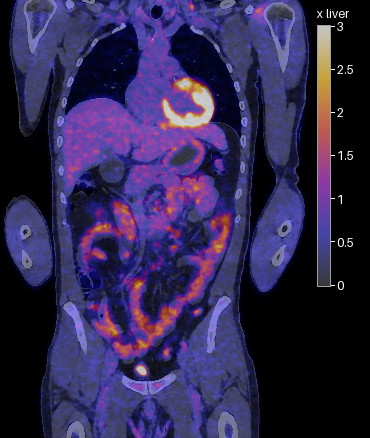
PET/CT with FDG, coronal reformat; fused image.
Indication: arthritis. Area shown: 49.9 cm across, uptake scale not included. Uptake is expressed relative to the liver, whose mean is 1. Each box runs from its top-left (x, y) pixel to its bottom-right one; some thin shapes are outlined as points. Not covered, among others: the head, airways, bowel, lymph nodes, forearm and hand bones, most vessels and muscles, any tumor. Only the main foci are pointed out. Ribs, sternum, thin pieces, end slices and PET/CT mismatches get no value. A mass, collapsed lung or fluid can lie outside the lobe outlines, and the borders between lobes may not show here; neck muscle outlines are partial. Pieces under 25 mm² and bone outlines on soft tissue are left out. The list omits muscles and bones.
The plane lies in the middle of the trunk.
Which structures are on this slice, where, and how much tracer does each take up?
[{"structure": "bladder", "location": "(133, 363) to (148, 377)", "uptake": "peak above the display maximum of 3 x liver"}, {"structure": "liver", "location": "(63, 98) to (188, 194) and (198, 126) to (210, 138)", "uptake": "mean uptake on this slice 1.0 times the whole liver's mean"}, {"structure": "lower lobe of the left lung", "location": "(212, 115) to (240, 133)"}, {"structure": "lower lobe of the right lung", "location": "(65, 99) to (83, 110)"}, {"structure": "middle lobe of the right lung", "location": "(66, 68) to (132, 103)", "uptake": "about 0.2 x liver"}, {"structure": "upper lobe of the left lung", "location": "(170, 25) to (239, 117)", "uptake": "about 0.2 x liver"}, {"structure": "upper lobe of the right lung", "location": "(79, 24) to (137, 74)", "uptake": "about 0.2 x liver"}, {"structure": "pancreas", "location": "(124, 164) to (179, 199)", "uptake": "about 1.0 x liver"}, {"structure": "spleen", "location": "(212, 125) to (225, 147)", "uptake": "about 0.9 x liver"}, {"structure": "stomach with its contents", "location": "(163, 136) to (204, 174)", "uptake": "about 0.7 x liver"}, {"structure": "left lobe of the thyroid", "location": "(164, 5) to (168, 18)"}, {"structure": "right lobe of the thyroid", "location": "(149, 0) to (151, 8)"}, {"structure": "heart muscle", "location": "outline (183, 81) (191, 81) (203, 86) (211, 99) (213, 108) (211, 117) (198, 127) (176, 127) (165, 117) (160, 105) (161, 101) (168, 106) (174, 118) (186, 124) (198, 123) (205, 117) (208, 106) (204, 95) (199, 89) (193, 85) (173, 88)", "uptake": "above the display maximum of 3 x liver"}, {"structure": "right atrium", "location": "(124, 78) to (154, 119)", "uptake": "about 0.7 x liver"}, {"structure": "left ventricle", "location": "(161, 86) to (207, 123)", "uptake": "about 1.7 x liver"}, {"structure": "right ventricle", "location": "(143, 101) to (170, 125)", "uptake": "about 0.9 x liver"}, {"structure": "aorta", "location": "(138, 39) to (168, 93)", "uptake": "about 0.8 x liver"}, {"structure": "left external iliac artery", "location": "(180, 342) to (185, 349)"}, {"structure": "right external iliac artery", "location": "(108, 348) to (111, 353)"}, {"structure": "left external iliac or femoral vein", "location": "(177, 348) to (184, 367)", "uptake": "about 0.5 x liver"}, {"structure": "right external iliac or femoral vein", "location": "(110, 354) to (117, 371)"}, {"structure": "portal or splenic vein", "location": "(132, 141) to (139, 145)"}, {"structure": "pulmonary artery", "location": "(159, 56) to (177, 74)", "uptake": "about 0.8 x liver"}]
A focus of increased uptake lies in the left arm or shoulder, at (255, 8) to (261, 14); up to 1.9 x liver.
Further areas of uptake in the abdomen or pelvis: (214, 242) to (222, 252), (134, 280) to (142, 288), (138, 340) to (146, 347), (222, 216) to (227, 222), (223, 225) to (226, 237) and (156, 327) to (160, 333); brightest of these: up to 2.5 x liver.